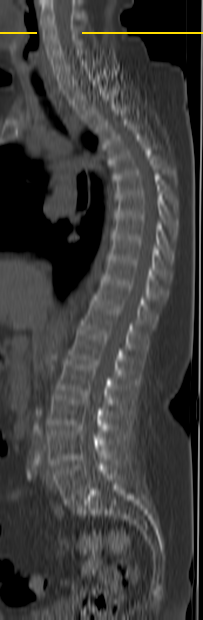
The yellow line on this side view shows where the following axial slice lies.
The slice is at C3.
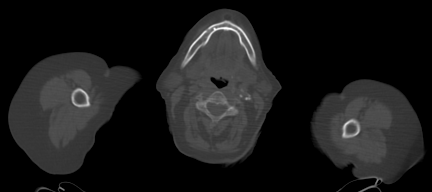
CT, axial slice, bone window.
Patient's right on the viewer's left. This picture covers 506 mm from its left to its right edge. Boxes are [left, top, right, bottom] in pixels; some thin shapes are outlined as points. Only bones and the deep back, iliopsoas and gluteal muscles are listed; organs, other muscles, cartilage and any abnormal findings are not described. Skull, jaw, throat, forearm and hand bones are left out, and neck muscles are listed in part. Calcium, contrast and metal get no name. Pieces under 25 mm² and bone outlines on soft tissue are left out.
C3 vertebra: outline 217,91 224,95 228,104 233,104 234,99 239,102 234,105 237,110 235,114 225,115 212,125 211,118 197,108 196,97 201,93 201,98 205,100. Left humerus: [342, 118, 360, 138]. Right humerus at [70, 88, 89, 107].